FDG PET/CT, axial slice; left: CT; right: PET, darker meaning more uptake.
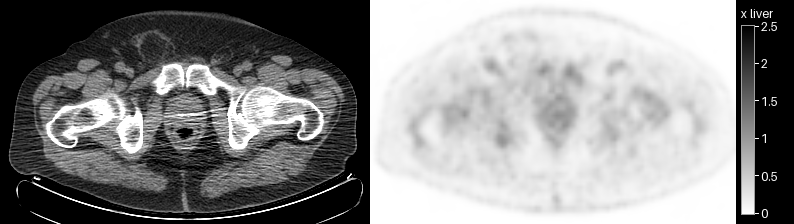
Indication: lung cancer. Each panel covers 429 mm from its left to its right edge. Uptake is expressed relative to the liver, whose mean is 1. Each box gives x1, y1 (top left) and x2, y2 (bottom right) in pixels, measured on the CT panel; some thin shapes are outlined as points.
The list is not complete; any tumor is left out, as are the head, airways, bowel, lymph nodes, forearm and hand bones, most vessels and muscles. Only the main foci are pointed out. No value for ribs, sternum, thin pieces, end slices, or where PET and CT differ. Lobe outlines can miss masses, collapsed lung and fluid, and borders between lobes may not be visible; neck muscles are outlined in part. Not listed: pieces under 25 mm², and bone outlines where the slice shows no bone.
Pelvis.
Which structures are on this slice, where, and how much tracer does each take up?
Anatomy and uptake:
Left femoral artery: x1=242 y1=61 x2=251 y2=70
Right femoral artery: x1=115 y1=62 x2=124 y2=71
Left femoral vein: x1=233 y1=66 x2=242 y2=75
Right femoral vein: x1=124 y1=67 x2=133 y2=76
Left gluteus maximus: x1=203 y1=145 x2=311 y2=197; mean uptake 0.2 times the liver's
Right gluteus maximus: x1=49 y1=150 x2=164 y2=190; mean uptake 0.3 times the liver's
Left iliopsoas: x1=258 y1=63 x2=289 y2=92; mean uptake 0.2 times the liver's
Right iliopsoas: x1=84 y1=71 x2=112 y2=92; mean uptake 0.4 times the liver's
Left acetabulum, ischium and pubic bone: outline 193,65 206,66 222,83 243,90 235,110 258,128 258,133 244,147 235,149 228,140 229,91 220,85 215,93 207,94 197,85 187,85 186,73; mean uptake 0.7 times the liver's
Right ischium: x1=116 y1=110 x2=142 y2=153; mean uptake 0.8 times the liver's
Right pubic bone: x1=154 y1=64 x2=183 y2=93; mean uptake 0.7 times the liver's
Left femur: x1=242 y1=86 x2=323 y2=139; mean uptake 0.5 times the liver's
Right femur: x1=46 y1=93 x2=126 y2=147; mean uptake 0.5 times the liver's